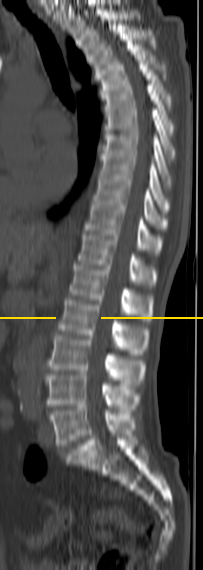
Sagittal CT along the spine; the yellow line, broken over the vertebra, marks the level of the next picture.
The slice is at L2.
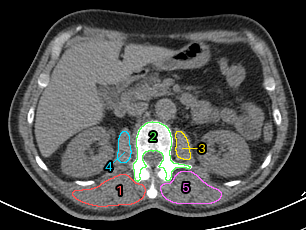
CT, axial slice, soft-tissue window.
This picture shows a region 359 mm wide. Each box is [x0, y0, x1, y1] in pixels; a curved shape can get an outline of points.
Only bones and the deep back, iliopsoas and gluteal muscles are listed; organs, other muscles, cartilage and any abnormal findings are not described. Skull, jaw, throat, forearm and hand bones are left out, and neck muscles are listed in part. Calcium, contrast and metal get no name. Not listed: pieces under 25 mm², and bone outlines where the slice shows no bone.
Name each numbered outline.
1: right deep back muscles
2: L2 vertebra
3: left psoas
4: right psoas
5: left deep back muscles
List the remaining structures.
Part of L1: [148, 186, 156, 197] and [142, 169, 147, 178] and [159, 170, 163, 177]
Left 9th rib: [267, 86, 274, 90]
Left 10th rib: [274, 110, 280, 123]
Left 11th rib: [262, 156, 270, 167]
Left 12th rib: [225, 181, 238, 185]
Right 9th rib: [38, 81, 44, 86]
Right 10th rib: [28, 109, 33, 122]
Right 11th rib: [36, 157, 46, 169]
Right 12th rib: [77, 181, 93, 185]